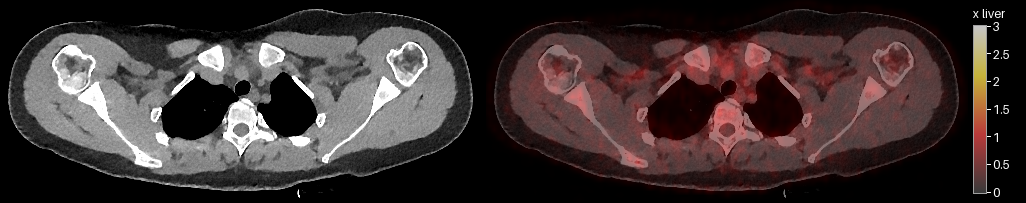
18F-FDG PET/CT, axial slice; left: CT; right: fused PET/CT.
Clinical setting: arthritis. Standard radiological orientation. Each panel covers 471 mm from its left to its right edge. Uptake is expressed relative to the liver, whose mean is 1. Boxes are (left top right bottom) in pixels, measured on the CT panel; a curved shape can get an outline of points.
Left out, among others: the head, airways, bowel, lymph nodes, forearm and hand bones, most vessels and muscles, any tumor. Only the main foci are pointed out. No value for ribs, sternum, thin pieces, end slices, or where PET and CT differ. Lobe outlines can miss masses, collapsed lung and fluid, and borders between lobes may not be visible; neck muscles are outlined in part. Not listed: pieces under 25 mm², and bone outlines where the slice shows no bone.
Thoracic level.
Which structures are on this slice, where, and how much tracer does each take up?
Anatomy and uptake:
Upper lobe of the left lung: (257 72 318 137); about 0.2 x liver
Upper lobe of the right lung: (159 75 236 140); about 0.2 x liver
Left paraspinal muscles: (246 141 275 163); about 0.3 x liver
Right paraspinal muscles: (206 141 237 163); about 0.3 x liver
Left clavicle: (259 44 283 66); about 0.7 x liver
Right clavicle: (199 46 224 69); about 0.6 x liver
Left humerus: (388 43 427 85); about 0.4 x liver
Right humerus: (53 44 94 94); about 0.4 x liver
Left scapula: outline 383,78 398,87 398,94 383,105 355,137 340,146 329,161 325,161 325,156 367,122; about 0.5 x liver
Right scapula: outline 95,81 106,103 107,117 133,146 157,159 160,165 141,165 133,150 95,109 78,99 78,93; about 0.6 x liver
Vertebra: (224 103 263 157); about 0.7 x liver
Right ribs: (172 71 194 93) and (150 107 160 121) and (155 133 166 144)
Left ribs: (290 74 312 97) and (316 113 325 126) and (258 115 267 126) and (293 136 311 146)